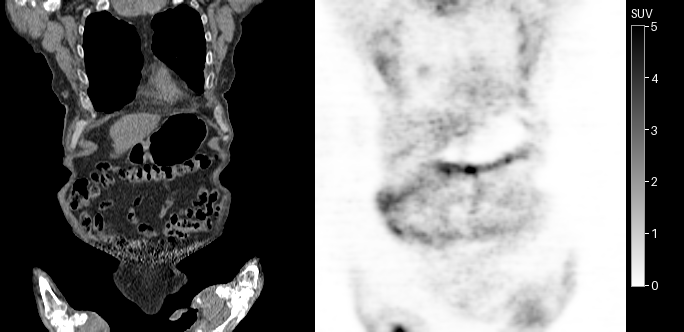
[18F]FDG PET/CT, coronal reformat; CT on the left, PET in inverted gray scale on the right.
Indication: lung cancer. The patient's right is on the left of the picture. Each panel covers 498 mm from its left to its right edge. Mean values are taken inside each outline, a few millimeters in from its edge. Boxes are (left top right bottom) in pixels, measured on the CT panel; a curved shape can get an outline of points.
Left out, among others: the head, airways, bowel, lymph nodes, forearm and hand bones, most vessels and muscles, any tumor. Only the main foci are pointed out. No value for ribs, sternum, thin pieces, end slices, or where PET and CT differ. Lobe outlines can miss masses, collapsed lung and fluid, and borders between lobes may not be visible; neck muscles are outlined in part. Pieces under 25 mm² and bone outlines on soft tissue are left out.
The plane lies in the front part of the trunk.
Structures:
- Liver: (108 114 159 155); mean SUV 1.5
- Middle lobe of the right lung: (86 69 139 112); mean SUV 0.4
- Upper lobe of the left lung: (152 6 205 91); mean SUV 0.4
- Upper lobe of the right lung: (82 11 142 74); mean SUV 0.4
- Stomach with its contents: (127 114 206 164); mean SUV 0.2; within 1 cm of its outline or inside it: peak above the display maximum of SUV 5
- Right lobe of the thyroid: (143 0 147 3)
- Right ventricle: (150 66 182 100); mean SUV 1.1
- Right humerus: (15 0 26 5) and (31 0 34 7)
- Right scapula: (44 0 58 10); mean SUV 0.5
- Right ribs: (96 0 107 8) and (82 9 89 16) and (79 26 83 33) and (77 45 81 55) and (77 71 86 82) and (80 94 84 102)
- Left ribs: (174 0 182 1) and (190 0 197 7) and (202 15 206 22) and (206 32 210 40) and (206 53 211 63) and (206 73 213 87)
There is a focus of increased uptake in or next to an elbow, forearm or hand (peak above the display maximum of SUV 5), at (80 328 87 331). Focal uptake in the chest, right of the midline, at (122 6 126 8): SUV up to 3.3 here. A focus of increased uptake lies in the chest, right of the midline, at (64 60 68 68); SUV up to 2.9 here. There is a focus of increased uptake in the chest, right of the midline (SUV up to 2.8 here), at (127 2 130 3).
Further areas of uptake in the abdomen or pelvis: (149 169 160 173) and (128 169 134 173); highest among them: peak above the display maximum of SUV 5.